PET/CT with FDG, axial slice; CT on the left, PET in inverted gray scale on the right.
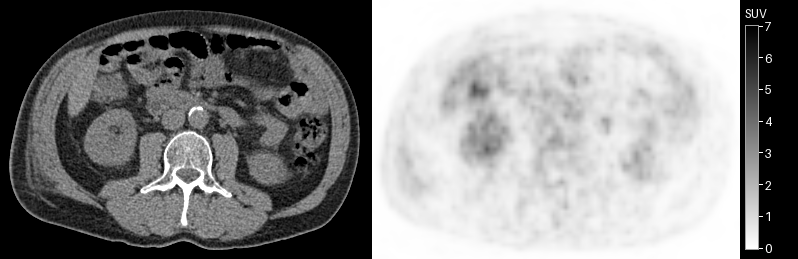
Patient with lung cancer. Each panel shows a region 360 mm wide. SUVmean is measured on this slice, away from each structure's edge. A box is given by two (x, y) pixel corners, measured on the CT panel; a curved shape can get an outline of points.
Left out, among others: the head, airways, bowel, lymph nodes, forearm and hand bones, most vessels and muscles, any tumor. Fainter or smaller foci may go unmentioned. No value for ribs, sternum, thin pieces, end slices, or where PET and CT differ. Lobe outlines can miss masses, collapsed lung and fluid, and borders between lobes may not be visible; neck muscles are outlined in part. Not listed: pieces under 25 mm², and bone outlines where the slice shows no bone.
The slice passes through the abdomen.
| Structure | Location | Uptake |
|---|---|---|
| left kidney | (248, 152)-(286, 184) | SUVmean 1.7 |
| right kidney | (85, 109)-(136, 165) | SUVmean 2.6 |
| liver | (68, 51)-(99, 115) | SUVmean 2.0 |
| aorta | (188, 106)-(209, 127) | SUVmean 1.9 |
| inferior vena cava | (162, 109)-(184, 128) | SUVmean 1.8 |
| left deep back muscles | (191, 196)-(261, 236) | SUVmean 0.6 |
| right deep back muscles | (111, 193)-(181, 233) | SUVmean 0.7 |
| left psoas | (213, 134)-(236, 179) | SUVmean 0.7 |
| right psoas | (139, 132)-(162, 176) | SUVmean 0.6 |
| vertebra | outline (188, 131) (198, 134) (209, 145) (212, 156) (210, 173) (230, 196) (216, 190) (206, 192) (198, 184) (194, 185) (187, 199) (185, 224) (182, 224) (185, 196) (178, 184) (164, 190) (151, 188) (140, 192) (140, 189) (163, 175) (166, 146) (174, 137) | SUVmean 1.5 |
There is increased uptake at (101, 84)-(110, 94) (peak SUV 4.7 in this picture).